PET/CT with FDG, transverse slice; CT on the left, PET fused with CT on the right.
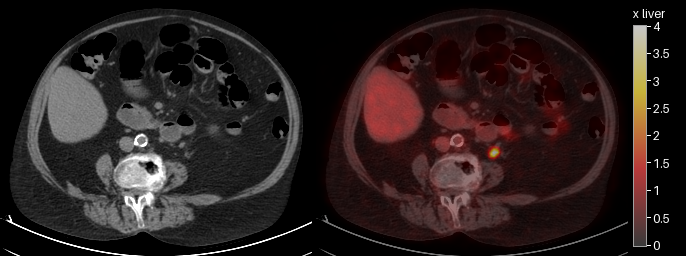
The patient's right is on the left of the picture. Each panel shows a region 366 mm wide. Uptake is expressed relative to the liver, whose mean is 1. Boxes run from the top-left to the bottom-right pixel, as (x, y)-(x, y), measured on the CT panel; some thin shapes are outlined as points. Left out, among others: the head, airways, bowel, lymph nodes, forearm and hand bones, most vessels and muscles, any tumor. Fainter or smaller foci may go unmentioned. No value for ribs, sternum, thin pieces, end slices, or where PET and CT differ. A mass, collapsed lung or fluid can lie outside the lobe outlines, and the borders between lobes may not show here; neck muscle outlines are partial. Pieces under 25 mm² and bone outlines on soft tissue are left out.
The slice passes through the abdomen.
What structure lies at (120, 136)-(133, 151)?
IVC.
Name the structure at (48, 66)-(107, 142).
Liver, here 1.0 times the whole liver's mean.
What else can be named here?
Left paraspinal muscles: (146, 200)-(190, 229); about 0.3 x liver
Stomach with its contents: (160, 24)-(189, 44)
Left psoas muscle: (167, 162)-(185, 187); about 0.3 x liver
Vertebrae (parts of two levels): (114, 156)-(158, 187) and (155, 160)-(161, 177) and (146, 189)-(154, 207) and (125, 196)-(149, 227)
Aorta: (134, 134)-(146, 146)
Right psoas muscle: (97, 156)-(111, 185); about 0.3 x liver
Right paraspinal muscles: (86, 204)-(135, 231); about 0.3 x liver
There is also increased uptake at (174, 148)-(182, 157) (peak above the display maximum of 4 x liver), outside the named organs.